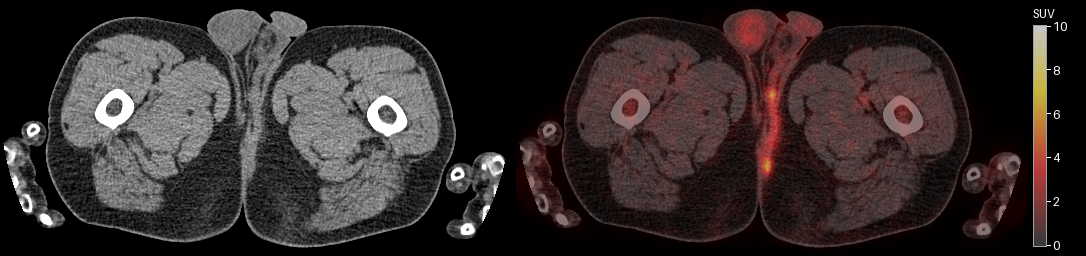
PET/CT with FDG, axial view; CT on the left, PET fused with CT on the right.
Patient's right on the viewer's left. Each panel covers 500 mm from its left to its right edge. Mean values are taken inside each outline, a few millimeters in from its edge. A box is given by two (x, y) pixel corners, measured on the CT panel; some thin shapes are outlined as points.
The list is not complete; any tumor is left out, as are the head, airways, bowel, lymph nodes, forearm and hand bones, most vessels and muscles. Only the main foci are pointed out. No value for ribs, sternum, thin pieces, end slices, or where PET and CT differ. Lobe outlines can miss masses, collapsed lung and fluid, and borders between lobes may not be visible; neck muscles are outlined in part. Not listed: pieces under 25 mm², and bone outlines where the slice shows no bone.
Level of the upper thighs, below the pelvic bones.
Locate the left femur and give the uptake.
At (367, 95)-(406, 135); SUVmean about 1.2.
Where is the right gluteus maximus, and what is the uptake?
At (97, 146)-(157, 206); SUVmean about 0.5.
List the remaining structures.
Right femur: (95, 89)-(133, 128); SUVmean about 1.2
Left gluteus maximus: (321, 150)-(399, 223); SUVmean about 0.5
A focus of increased uptake lies in the region below the hip bones, near the midline, at (247, 158)-(254, 172); peak SUV 6.5 in this picture. Focal uptake in the region below the hip bones, near the midline, at (253, 90)-(259, 104): peak SUV 6.2 in this picture.